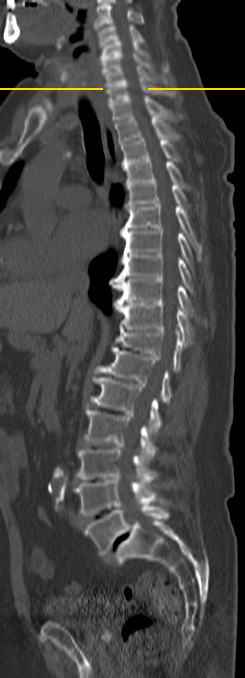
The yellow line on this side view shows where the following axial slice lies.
The line runs through the body of C7.
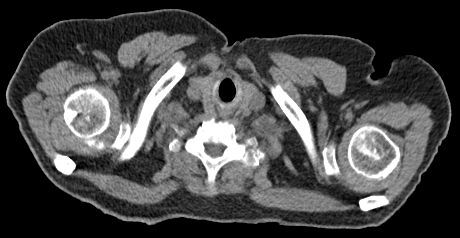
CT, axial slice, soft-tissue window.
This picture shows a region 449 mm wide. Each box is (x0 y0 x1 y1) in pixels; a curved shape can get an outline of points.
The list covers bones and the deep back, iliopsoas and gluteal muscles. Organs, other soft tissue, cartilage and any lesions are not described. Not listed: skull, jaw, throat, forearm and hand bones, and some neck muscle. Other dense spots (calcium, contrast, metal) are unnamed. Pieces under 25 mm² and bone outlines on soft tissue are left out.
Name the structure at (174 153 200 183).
Right paraspinal muscles.
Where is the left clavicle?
Outline 275,84 303,114 310,147 272,95 270,86.
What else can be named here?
C7: outline 203,122 233,125 234,141 238,145 256,139 254,146 248,144 243,148 239,158 221,164 213,181 209,181 203,161 186,149 189,139 197,135 and (175 127 185 135)
Left scapula: (322 149 360 181) and (360 196 387 211)
Left rib 1: (255 150 263 158)
Left paraspinal muscles: (220 162 248 189)
Left humerus: (348 126 399 178)
Part of T1: (243 150 257 164) and (169 139 179 151)
Right clavicle: outline 178,61 186,65 185,73 155,106 137,148 129,157 122,158 121,153 140,121 149,94
Right scapula: (78 125 132 153) and (55 155 74 174)
Right humerus: (64 88 109 139)